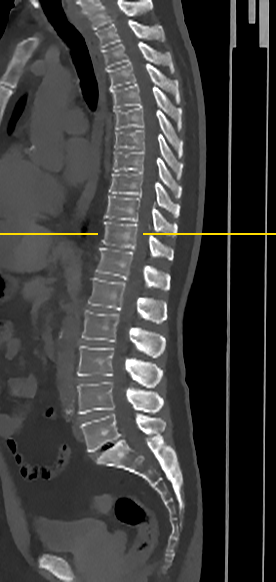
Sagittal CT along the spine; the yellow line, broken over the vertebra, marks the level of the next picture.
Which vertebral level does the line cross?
The line crosses the T11 vertebral body.
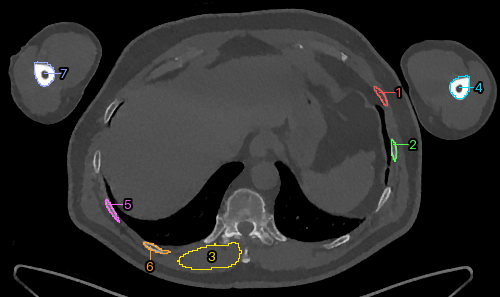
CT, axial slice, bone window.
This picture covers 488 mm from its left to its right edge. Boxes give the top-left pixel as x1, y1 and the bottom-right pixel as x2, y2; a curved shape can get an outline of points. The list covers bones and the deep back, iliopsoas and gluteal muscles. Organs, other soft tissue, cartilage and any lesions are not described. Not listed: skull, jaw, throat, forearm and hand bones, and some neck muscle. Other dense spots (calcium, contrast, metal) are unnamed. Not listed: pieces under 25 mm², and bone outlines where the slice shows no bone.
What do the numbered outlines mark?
1: left rib 7
2: left rib 8
3: right paraspinal muscles
4: left humerus
5: right rib 9
6: right rib 10
7: right humerus
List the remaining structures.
Part of T10: x1=243 y1=253 x2=248 y2=261
T11: x1=218 y1=188 x2=272 y2=244
Left rib 9: x1=376 y1=186 x2=390 y2=212
Left rib 10: x1=323 y1=234 x2=348 y2=249
Left rib 11: x1=266 y1=215 x2=286 y2=241
Right rib 7: x1=105 y1=100 x2=118 y2=122
Right rib 8: x1=94 y1=151 x2=99 y2=172
Right rib 11: x1=203 y1=215 x2=224 y2=242
Left paraspinal muscles: x1=251 y1=243 x2=316 y2=267